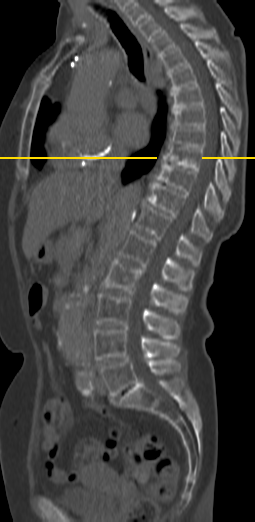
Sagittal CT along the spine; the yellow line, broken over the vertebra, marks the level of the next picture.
Level: T9.
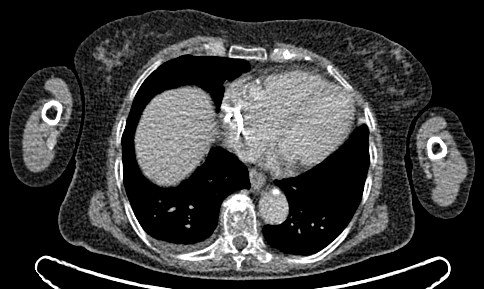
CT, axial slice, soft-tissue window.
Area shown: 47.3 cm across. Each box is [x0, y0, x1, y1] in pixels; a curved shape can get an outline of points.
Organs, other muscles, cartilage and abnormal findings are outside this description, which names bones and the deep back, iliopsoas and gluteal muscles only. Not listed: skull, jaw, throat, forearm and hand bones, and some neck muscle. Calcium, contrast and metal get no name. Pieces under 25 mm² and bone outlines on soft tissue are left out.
Part of T8 at [233, 256, 243, 265]. T9 vertebra at [215, 196, 268, 261]. The left 5th rib is at [327, 66, 351, 88]. The left 6th rib is at [366, 108, 374, 130]. The left 7th rib is at [369, 143, 376, 165]. Left 8th rib: [363, 177, 369, 202]. The left 9th rib is at outline 344,229 346,229 345,236 322,258 309,262 288,260 314,256 337,239 and [256, 238, 276, 255]. Right 5th rib at [130, 63, 157, 98]. Right 6th rib at [116, 119, 125, 142]. The right 7th rib is at [115, 160, 122, 187]. The right 8th rib is at [126, 205, 149, 245]. Right 9th rib: outline 220,236 223,239 210,258 186,259 181,256 197,253 213,245. Sternum: [229, 46, 266, 58]. Left humerus: [427, 137, 446, 159]. Right humerus at [42, 101, 61, 124]. Left deep back muscles at [244, 257, 280, 272]. Right deep back muscles: [200, 257, 232, 270].